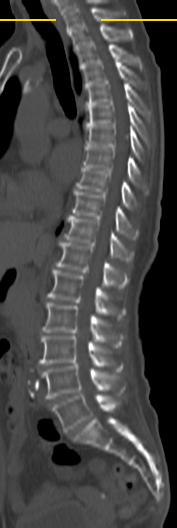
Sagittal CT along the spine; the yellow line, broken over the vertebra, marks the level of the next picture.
The line crosses the T1 vertebral body.
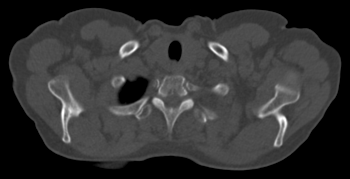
Transverse CT slice, bone window.
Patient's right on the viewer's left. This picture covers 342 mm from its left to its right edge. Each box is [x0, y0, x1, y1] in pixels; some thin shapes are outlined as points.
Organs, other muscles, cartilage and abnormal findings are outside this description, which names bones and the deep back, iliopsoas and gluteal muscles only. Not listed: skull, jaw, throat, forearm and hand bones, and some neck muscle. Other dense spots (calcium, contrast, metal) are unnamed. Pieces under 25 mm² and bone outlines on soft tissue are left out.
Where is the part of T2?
At [137, 104, 150, 118] and [194, 109, 205, 121] and [152, 98, 161, 101].
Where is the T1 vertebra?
At [159, 75, 187, 95] and outline 189,99 193,104 179,113 169,135 165,115 152,102 162,101 166,107 174,109 182,102 188,102.
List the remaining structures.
Right clavicle: [118, 41, 138, 59]
Left 1st rib: [211, 84, 228, 95]
Left 2nd rib: [207, 112, 214, 118]
Left humerus: [280, 70, 300, 87]
Right deep back muscles: [140, 112, 164, 135]
Right scapula: [48, 75, 85, 142]
Right 1st rib: [112, 76, 124, 88]
Right 2nd rib: [109, 98, 147, 114]
Left clavicle: [209, 42, 229, 62]
Left scapula: outline 277,83 299,88 300,94 296,101 281,110 288,125 281,144 275,146 279,128 276,118 272,115 260,117 253,108 273,95
Left deep back muscles: [175, 115, 201, 138]